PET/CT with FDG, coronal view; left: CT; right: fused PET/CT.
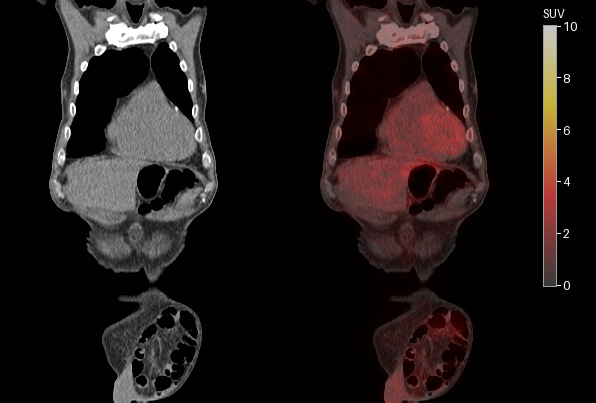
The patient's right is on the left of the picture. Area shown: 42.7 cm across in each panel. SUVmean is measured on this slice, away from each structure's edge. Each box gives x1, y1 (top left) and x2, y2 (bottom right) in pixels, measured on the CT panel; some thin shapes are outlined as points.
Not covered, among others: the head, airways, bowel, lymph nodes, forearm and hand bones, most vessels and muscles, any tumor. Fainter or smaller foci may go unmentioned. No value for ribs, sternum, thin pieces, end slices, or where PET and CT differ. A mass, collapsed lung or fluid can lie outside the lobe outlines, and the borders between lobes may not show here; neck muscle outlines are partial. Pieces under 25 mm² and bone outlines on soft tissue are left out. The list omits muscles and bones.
The plane lies in the front part of the trunk.
[{"structure": "liver", "location": "x1=67 y1=159 x2=150 y2=211", "uptake": "SUVmean 1.7"}, {"structure": "right middle lobe", "location": "x1=68 y1=94 x2=123 y2=156", "uptake": "SUVmean 0.4, well below the liver"}, {"structure": "left upper lobe", "location": "x1=151 y1=45 x2=191 y2=119", "uptake": "SUVmean 0.4, well below the liver"}, {"structure": "right upper lobe", "location": "x1=79 y1=49 x2=148 y2=95", "uptake": "SUVmean 0.4, well below the liver"}, {"structure": "stomach", "location": "x1=136 y1=163 x2=167 y2=198", "uptake": "SUVmean 0.5, well below the liver"}, {"structure": "myocardium", "location": "x1=161 y1=111 x2=193 y2=156", "uptake": "SUVmean 2.5, above the liver"}, {"structure": "left ventricle", "location": "x1=177 y1=127 x2=185 y2=151"}, {"structure": "right ventricle", "location": "x1=110 y1=84 x2=174 y2=160", "uptake": "SUVmean 1.7, similar to the liver"}]